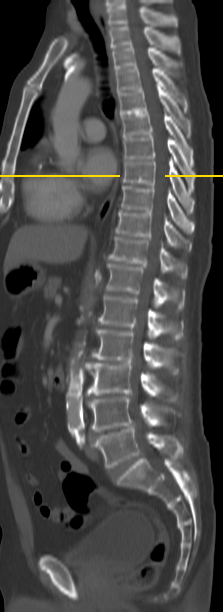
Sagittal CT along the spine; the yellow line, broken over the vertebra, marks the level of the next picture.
The slice is at T8.
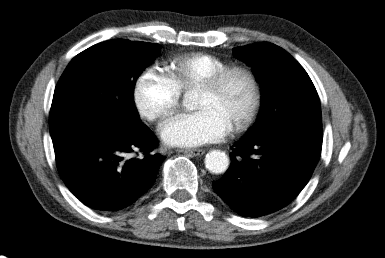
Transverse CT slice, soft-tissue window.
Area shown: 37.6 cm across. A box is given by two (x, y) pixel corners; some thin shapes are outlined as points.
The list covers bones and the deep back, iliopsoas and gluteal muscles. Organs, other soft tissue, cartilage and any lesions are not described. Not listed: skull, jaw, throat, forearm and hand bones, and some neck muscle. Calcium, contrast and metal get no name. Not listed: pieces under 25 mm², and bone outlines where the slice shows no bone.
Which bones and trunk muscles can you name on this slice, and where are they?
Anatomy:
- Part of T7: (178, 216)-(183, 229)
- T8 vertebra: (164, 158)-(197, 197) and (149, 198)-(213, 220)
- Left 5th rib: (297, 56)-(327, 103)
- Left 6th rib: (321, 127)-(331, 166)
- Left 7th rib: (291, 179)-(316, 212)
- Left 8th rib: (227, 216)-(265, 229)
- Right 5th rib: outline (103, 31) (111, 31) (111, 35) (90, 44) (73, 57) (66, 57) (75, 45)
- Right 6th rib: (44, 79)-(54, 112)
- Right 7th rib: (44, 135)-(54, 167)
- Right 8th rib: outline (60, 187) (68, 190) (84, 207) (89, 208) (98, 216) (111, 220) (90, 220) (69, 203)
- Sternum: (178, 32)-(208, 45)
- Left scapula: (339, 143)-(349, 161)
- Left deep back muscles: (187, 213)-(228, 235)
- Right deep back muscles: (132, 212)-(176, 232)